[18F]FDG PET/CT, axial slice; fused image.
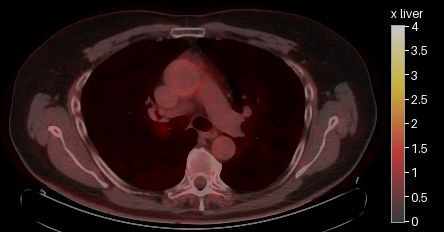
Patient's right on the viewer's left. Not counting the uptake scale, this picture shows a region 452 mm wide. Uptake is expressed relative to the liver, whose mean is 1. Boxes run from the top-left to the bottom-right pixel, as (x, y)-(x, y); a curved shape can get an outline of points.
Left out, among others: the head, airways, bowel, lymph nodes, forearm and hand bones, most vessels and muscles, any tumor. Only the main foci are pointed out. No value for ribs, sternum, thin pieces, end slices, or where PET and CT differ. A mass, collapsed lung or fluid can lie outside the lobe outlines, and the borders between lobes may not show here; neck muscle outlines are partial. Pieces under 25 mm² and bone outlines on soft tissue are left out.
Thoracic level.
Structures:
Left lower lobe: (220, 154)-(269, 189); mean uptake 0.2 times the liver's
Right lower lobe: (116, 130)-(196, 189); mean uptake 0.3 times the liver's
Left upper lobe: (198, 39)-(304, 181); mean uptake 0.2 times the liver's
Right upper lobe: (82, 40)-(187, 171); mean uptake 0.2 times the liver's
Aorta: (164, 59)-(199, 94) and (211, 136)-(234, 159); mean uptake 0.7 times the liver's
Pulmonary artery: (203, 83)-(239, 135); mean uptake 0.7 times the liver's
Left deep back muscles: (205, 195)-(229, 209); mean uptake 0.4 times the liver's
Right deep back muscles: (169, 194)-(196, 208); mean uptake 0.4 times the liver's
Left scapula: outline (334, 116) (338, 120) (326, 133) (320, 152) (297, 176) (297, 172) (318, 153) (329, 119)
Right scapula: outline (50, 126) (55, 126) (60, 130) (66, 148) (85, 169) (93, 172) (105, 186) (91, 173) (76, 163) (65, 149) (61, 139) (49, 130)
Sternum: (170, 27)-(204, 37)
Vertebrae (parts of two levels): (188, 149)-(216, 165) and outline (188, 159) (191, 169) (196, 173) (208, 172) (214, 166) (211, 183) (229, 196) (188, 192) (170, 198) (168, 195) (171, 192) (189, 183) and (199, 199)-(203, 210)
Right ribs: (77, 70)-(90, 88) and (72, 98)-(79, 112) and (77, 121)-(86, 139) and outline (96, 156) (131, 191) (123, 190) (111, 181) (95, 161) (94, 158) and (177, 174)-(187, 188)
Left ribs: (287, 60)-(302, 75) and (305, 85)-(312, 98) and (304, 108)-(311, 126) and (285, 143)-(303, 178) and (214, 172)-(226, 189)